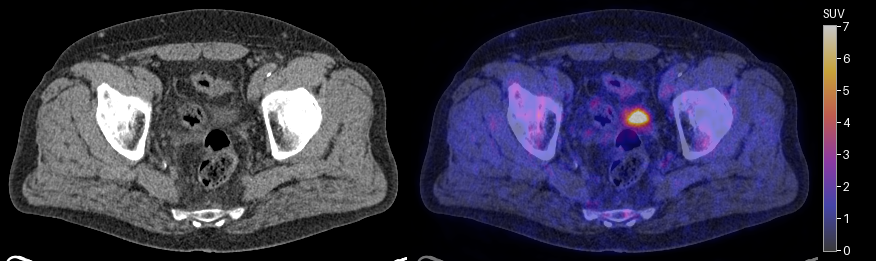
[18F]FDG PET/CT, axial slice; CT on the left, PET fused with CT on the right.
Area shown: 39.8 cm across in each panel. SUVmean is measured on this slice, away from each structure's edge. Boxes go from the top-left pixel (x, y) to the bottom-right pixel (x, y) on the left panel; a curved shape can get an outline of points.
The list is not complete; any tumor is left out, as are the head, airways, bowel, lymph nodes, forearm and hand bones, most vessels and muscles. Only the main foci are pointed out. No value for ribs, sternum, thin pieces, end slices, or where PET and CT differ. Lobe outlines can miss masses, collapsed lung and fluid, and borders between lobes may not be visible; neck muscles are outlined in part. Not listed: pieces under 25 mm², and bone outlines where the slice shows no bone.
Pelvis.
The urinary bladder is at (211, 106) to (238, 123), peak above SUV 7, the top of the scale. The left external iliac or femoral artery is at (260, 63) to (275, 76). Right external iliac or femoral artery at (133, 67) to (147, 77). The left external iliac or femoral vein is at (248, 70) to (264, 100), SUVmean 1.7. Right external iliac or femoral vein at (145, 73) to (161, 92). The left gluteus maximus is at (245, 167) to (381, 226), SUVmean 0.7. Right gluteus maximus, (28, 164) to (170, 231), SUVmean 0.8. Left gluteus medius (299, 89) to (370, 179): SUVmean 1.1. Right gluteus medius (37, 97) to (93, 176): SUVmean 1.2. The left gluteus minimus is at outline (331, 86) (338, 87) (338, 123) (324, 148) (307, 156) (305, 152) (324, 123), SUVmean 1.2. Right gluteus minimus, (73, 90) to (115, 156), SUVmean 1.4. Left iliopsoas, (267, 58) to (324, 88), SUVmean 1.1. The right iliopsoas is at (86, 63) to (147, 97), SUVmean 1.1. Left ilium and acetabulum (262, 87) to (321, 159): SUVmean 1.5. The right ilium and acetabulum are at (97, 83) to (150, 160), SUVmean 1.8. Sacrum (173, 207) to (242, 226): SUVmean 1.8.